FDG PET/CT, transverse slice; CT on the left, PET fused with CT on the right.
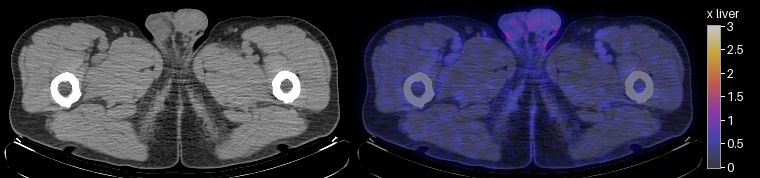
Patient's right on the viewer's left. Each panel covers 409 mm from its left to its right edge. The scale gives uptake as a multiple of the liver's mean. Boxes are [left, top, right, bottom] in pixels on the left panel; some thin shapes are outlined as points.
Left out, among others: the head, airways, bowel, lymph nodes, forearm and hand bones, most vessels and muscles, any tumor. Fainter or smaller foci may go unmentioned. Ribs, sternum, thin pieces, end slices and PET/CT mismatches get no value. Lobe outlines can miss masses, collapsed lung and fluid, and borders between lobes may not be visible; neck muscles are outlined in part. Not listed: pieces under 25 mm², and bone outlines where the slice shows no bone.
Level of the upper thighs, below the pelvic bones.
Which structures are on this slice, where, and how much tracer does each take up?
Structures:
- Left gluteus maximus: [227, 108, 303, 152]; mean uptake 0.3 times the liver's
- Right gluteus maximus: [50, 107, 142, 156]; mean uptake 0.3 times the liver's
- Left femur: [272, 70, 300, 102]; mean uptake 0.3 times the liver's
- Right femur: [50, 72, 80, 106]; mean uptake 0.3 times the liver's